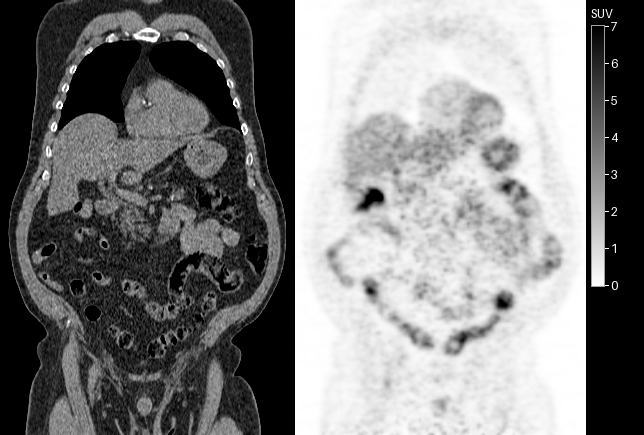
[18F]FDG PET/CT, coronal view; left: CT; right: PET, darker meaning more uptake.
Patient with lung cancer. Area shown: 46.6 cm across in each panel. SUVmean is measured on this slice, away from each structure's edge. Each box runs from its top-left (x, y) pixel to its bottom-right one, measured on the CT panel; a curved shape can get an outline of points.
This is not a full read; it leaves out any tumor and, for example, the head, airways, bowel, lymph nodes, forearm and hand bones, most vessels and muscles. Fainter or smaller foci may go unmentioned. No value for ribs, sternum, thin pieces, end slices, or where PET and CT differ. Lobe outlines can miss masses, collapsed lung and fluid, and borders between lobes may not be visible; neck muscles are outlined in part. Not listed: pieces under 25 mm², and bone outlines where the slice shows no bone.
The plane lies in the middle of the trunk.
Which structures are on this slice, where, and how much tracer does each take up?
On this slice:
- Liver: (46, 114) to (187, 215); SUVmean 2.2 away from the focus
- Right lower lobe: (59, 124) to (64, 128)
- Right middle lobe: (59, 79) to (122, 123); SUVmean 0.4
- Left upper lobe: (149, 41) to (239, 126); SUVmean 0.3
- Right upper lobe: (73, 41) to (138, 85); SUVmean 0.4
- Pancreas: (120, 201) to (143, 235) and (170, 186) to (184, 200); SUVmean 1.4
- Stomach: (184, 139) to (225, 177); SUVmean 3.1; in or next to it: peak SUV 4.8 in this picture
- Myocardium: (170, 96) to (209, 132); SUVmean 2.8
- Right atrium: (123, 94) to (145, 136); SUVmean 1.2
- Left ventricle: (181, 103) to (205, 128); SUVmean 1.8
- Right ventricle: (143, 81) to (183, 136); SUVmean 1.6
- Right femoral artery: (92, 375) to (94, 381)
- Portal and splenic vein: outline (112, 171) (117, 172) (114, 180) (117, 187) (134, 191) (147, 199) (146, 203) (138, 205) (134, 201) (118, 196) (114, 190) (115, 187) (109, 185) (109, 178) (107, 177) (107, 174) and (151, 195) to (161, 200); SUVmean 1.4
- Sternum: (134, 28) to (158, 42)
- Right ribs: (106, 34) to (112, 42) and (86, 49) to (91, 53) and (70, 66) to (75, 72) and (62, 84) to (68, 91) and (56, 101) to (61, 108) and (51, 122) to (56, 130) and (46, 146) to (50, 156) and (43, 171) to (47, 175)
- Left ribs: (184, 34) to (187, 38) and (196, 45) to (205, 51) and (217, 60) to (223, 68) and (226, 79) to (232, 87) and (233, 97) to (238, 108) and (241, 124) to (246, 134) and (246, 152) to (251, 164)
A focus of increased uptake lies at the edge of the liver, at (62, 187) to (88, 209); peak above SUV 7, the top of the scale.
Further areas of uptake in the abdomen or pelvis: (201, 294) to (215, 308), (159, 332) to (178, 346), (206, 180) to (219, 192), (71, 285) to (80, 295), (225, 187) to (231, 198) and (183, 326) to (194, 333); highest among them: peak above SUV 7, the top of the scale.